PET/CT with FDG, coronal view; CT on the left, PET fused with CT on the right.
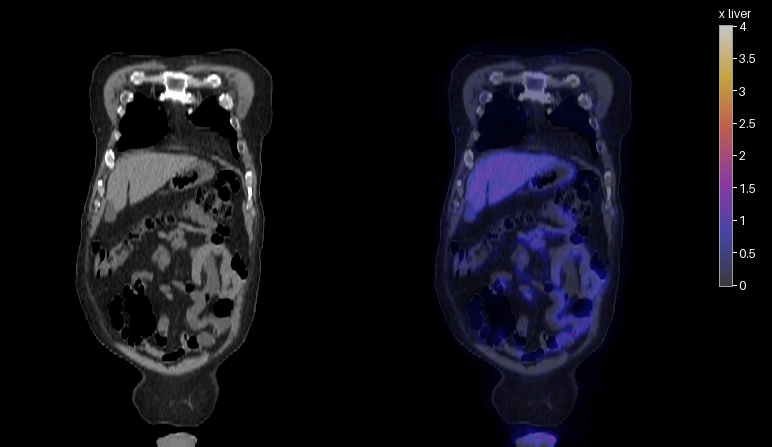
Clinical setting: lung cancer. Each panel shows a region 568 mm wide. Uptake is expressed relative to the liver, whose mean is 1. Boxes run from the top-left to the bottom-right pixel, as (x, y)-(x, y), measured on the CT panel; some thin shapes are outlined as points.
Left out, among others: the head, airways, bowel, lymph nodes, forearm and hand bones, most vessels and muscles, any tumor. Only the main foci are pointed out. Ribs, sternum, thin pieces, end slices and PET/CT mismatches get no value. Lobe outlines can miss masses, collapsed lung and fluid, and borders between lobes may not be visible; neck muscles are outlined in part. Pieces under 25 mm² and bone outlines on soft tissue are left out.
The plane lies in the front part of the trunk.
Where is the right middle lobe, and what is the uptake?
At (119, 113)-(165, 149); mean uptake 0.1 times the liver's.
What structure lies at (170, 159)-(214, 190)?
Stomach, mean uptake 0.3 times the liver's.
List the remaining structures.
Right ribs: (121, 94)-(124, 99) and (105, 150)-(113, 165)
Right upper lobe: (125, 97)-(155, 118)
Gallbladder: (104, 203)-(116, 221); mean uptake 0.8 times the liver's
Liver: (107, 153)-(196, 212); mean uptake on this slice 0.9 times the whole liver's mean
Sternum: (163, 72)-(188, 102)
Left upper lobe: outline (209, 100) (215, 103) (216, 108) (221, 109) (221, 112) (227, 116) (227, 124) (234, 131) (237, 155) (234, 155) (234, 144) (229, 133) (220, 133) (213, 124) (197, 124) (196, 121) (193, 121) (193, 116) (197, 116) (200, 109) (203, 109) (205, 103) (208, 103)
Left ribs: (227, 97)-(232, 108) and (230, 119)-(238, 127)